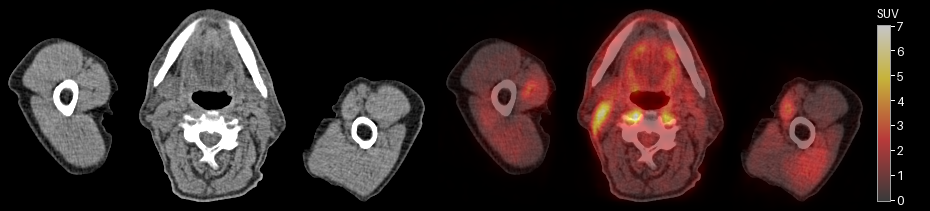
PET/CT with FDG, axial view; CT on the left, PET fused with CT on the right.
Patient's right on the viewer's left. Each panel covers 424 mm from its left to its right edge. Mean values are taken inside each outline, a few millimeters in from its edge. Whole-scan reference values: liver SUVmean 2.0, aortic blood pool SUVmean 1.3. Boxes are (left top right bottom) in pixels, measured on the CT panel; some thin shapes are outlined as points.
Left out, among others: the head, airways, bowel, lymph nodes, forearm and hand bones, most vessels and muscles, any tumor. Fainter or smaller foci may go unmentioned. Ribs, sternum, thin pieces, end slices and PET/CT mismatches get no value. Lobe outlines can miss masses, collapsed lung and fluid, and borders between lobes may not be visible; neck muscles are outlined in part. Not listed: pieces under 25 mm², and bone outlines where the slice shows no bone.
Level of the upper cervical spine.
Left humerus (352 117 376 148): SUVmean about 0.7. The right humerus is at (54 79 77 115), SUVmean about 0.7. Cervical vertebra (182 115 240 167): SUVmean about 1.5.
Focal uptake at the level of the upper neck, right of the midline, next to the spine, at (183 106 204 124): peak over SUV 7, where the scale ends. Focal uptake at the level of the upper neck, far right of the midline, at (153 89 178 136): peak SUV 6.2 in this picture. A focus of increased uptake lies at the level of the upper neck, left of the midline, next to the spine, at (222 99 237 122); peak SUV 5.3 in this picture. A focus of increased uptake lies at the level of the upper neck, over 4 cm in front of the spine, at (225 47 239 91); peak SUV 3.8 in this picture. Focal uptake at the level of the upper neck, over 4 cm in front of the spine, near the midline, at (194 44 209 57): peak SUV 3.7 in this picture. Focal uptake at the level of the upper neck, right of the midline, in front of the spine, at (189 65 202 94): peak SUV 3.7 in this picture. At the edge of a vertebra, degenerative change or muscle can take up FDG; infection, inflammation or a tumor can look the same.